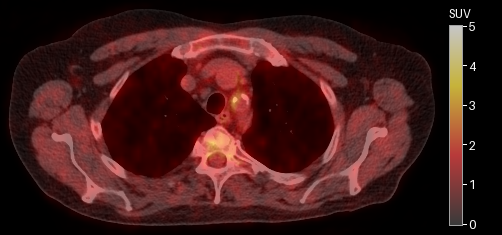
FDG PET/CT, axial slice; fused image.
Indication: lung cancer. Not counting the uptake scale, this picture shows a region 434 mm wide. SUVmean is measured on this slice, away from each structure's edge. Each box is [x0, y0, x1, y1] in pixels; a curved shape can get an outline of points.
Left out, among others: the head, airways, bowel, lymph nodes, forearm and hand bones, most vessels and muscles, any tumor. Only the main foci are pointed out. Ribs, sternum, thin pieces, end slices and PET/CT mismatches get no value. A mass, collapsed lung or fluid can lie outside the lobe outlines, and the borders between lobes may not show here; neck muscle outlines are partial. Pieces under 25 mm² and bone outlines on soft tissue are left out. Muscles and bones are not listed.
The slice passes through the chest.
| Structure | Location | Uptake |
|---|---|---|
| left lower lobe | [248, 150, 301, 171] | - |
| right lower lobe | outline 181,154 187,154 164,173 153,176 137,173 | - |
| left upper lobe | [244, 63, 332, 166] | SUVmean about 0.6 |
| right upper lobe | [102, 57, 215, 173] | SUVmean about 0.6 |